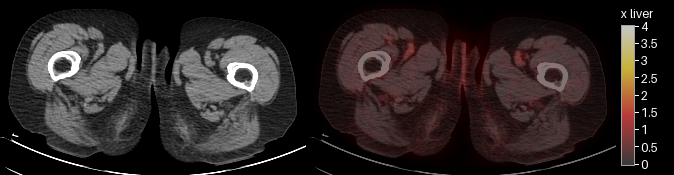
[18F]FDG PET/CT, axial view; left: CT; right: fused PET/CT.
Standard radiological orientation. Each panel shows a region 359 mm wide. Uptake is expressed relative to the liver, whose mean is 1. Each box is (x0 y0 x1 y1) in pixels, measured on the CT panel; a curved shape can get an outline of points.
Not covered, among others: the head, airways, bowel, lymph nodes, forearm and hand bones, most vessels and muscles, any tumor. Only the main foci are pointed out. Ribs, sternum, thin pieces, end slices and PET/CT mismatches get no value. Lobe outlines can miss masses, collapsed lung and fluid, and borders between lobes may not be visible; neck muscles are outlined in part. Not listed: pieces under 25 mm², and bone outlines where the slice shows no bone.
Level of the upper thighs, below the pelvic bones.
Left gluteus maximus, (211 103 255 148), mean uptake 0.2 times the liver's. Right gluteus maximus, (47 98 88 139), mean uptake 0.2 times the liver's. Left femur, (227 62 257 91), mean uptake 0.2 times the liver's. The right femur is at (48 51 80 80), mean uptake 0.2 times the liver's.